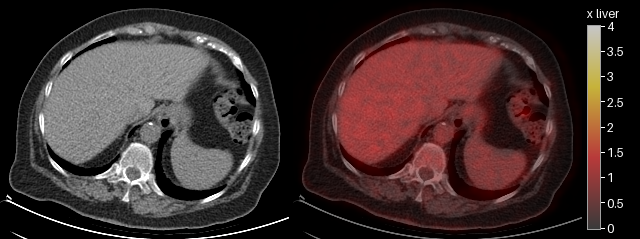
FDG PET/CT, axial slice; CT on the left, PET fused with CT on the right.
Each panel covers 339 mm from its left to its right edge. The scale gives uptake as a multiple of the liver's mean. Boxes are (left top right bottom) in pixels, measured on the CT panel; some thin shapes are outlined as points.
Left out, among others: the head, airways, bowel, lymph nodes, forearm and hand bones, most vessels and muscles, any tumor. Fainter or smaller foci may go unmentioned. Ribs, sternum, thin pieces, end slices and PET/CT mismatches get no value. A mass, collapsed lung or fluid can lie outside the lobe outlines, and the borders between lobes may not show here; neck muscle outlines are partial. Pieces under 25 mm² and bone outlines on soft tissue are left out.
Level of the lung bases and upper abdomen.
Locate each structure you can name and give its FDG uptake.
Liver (45 41 209 162): here 1.0 times the whole liver's mean. Left lower lobe: outline 167,131 167,137 159,150 159,167 164,177 173,185 190,191 221,189 205,197 181,199 160,188 155,163 161,136. Right lower lobe at outline 49,149 56,157 72,166 100,168 109,165 107,169 96,174 76,174 59,165 51,156. Right middle lobe at (88 38 114 47). Left upper lobe at (243 82 254 102). Spleen, (170 132 232 189), mean uptake 0.8 times the liver's. Stomach at (168 102 191 128). Aorta, (140 122 160 143), mean uptake 0.8 times the liver's. Inferior vena cava at (128 109 141 121). Left deep back muscles, (131 191 175 215), mean uptake 0.4 times the liver's. Right deep back muscles (74 182 122 199): mean uptake 0.4 times the liver's. Vertebrae (parts of two levels), (108 144 151 193) and (123 192 128 201), mean uptake 0.9 times the liver's. The right ribs are at (92 32 111 42) and (61 53 71 65) and (45 82 51 95) and (40 114 43 132) and (49 158 66 175) and (95 164 117 177). Left ribs at (234 58 241 70) and (251 84 257 98) and (253 121 259 134) and (239 154 250 170) and (149 176 163 195) and (202 191 223 202).